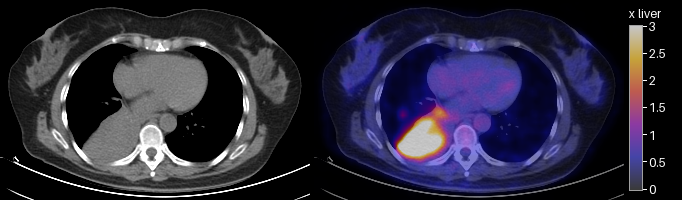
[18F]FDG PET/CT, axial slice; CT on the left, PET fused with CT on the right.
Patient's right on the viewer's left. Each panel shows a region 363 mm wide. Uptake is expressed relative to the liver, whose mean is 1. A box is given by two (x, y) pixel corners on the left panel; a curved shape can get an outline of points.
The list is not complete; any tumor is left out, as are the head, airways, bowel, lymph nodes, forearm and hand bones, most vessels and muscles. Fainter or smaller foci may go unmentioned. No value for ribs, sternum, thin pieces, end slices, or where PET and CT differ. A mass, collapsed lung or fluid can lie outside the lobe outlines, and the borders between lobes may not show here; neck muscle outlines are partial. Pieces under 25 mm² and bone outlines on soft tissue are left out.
The slice passes through the chest.
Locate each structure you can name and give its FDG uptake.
[{"structure": "left lower lobe", "location": "(165, 93)-(242, 161)", "uptake": "mean uptake 0.3 times the liver's"}, {"structure": "right middle lobe", "location": "(67, 45)-(132, 146) and (131, 122)-(135, 133)", "uptake": "mean uptake 0.3 times the liver's"}, {"structure": "left upper lobe", "location": "(188, 46)-(241, 102)", "uptake": "mean uptake 0.2 times the liver's"}, {"structure": "myocardium", "location": "outline (190, 59) (198, 60) (205, 66) (207, 86) (195, 105) (180, 108) (178, 104) (193, 98) (199, 90) (202, 80) (200, 69) (190, 64) (171, 77) (157, 78) (173, 66)"}, {"structure": "left atrium", "location": "(133, 90)-(176, 114)", "uptake": "mean uptake 0.7 times the liver's"}, {"structure": "right atrium", "location": "(113, 63)-(149, 97)", "uptake": "mean uptake 0.8 times the liver's"}, {"structure": "left ventricle", "location": "(154, 65)-(201, 103)", "uptake": "mean uptake 0.7 times the liver's"}, {"structure": "right ventricle", "location": "(138, 54)-(186, 80)", "uptake": "mean uptake 0.6 times the liver's"}, {"structure": "aorta", "location": "(159, 114)-(177, 132)", "uptake": "mean uptake 0.8 times the liver's"}, {"structure": "left deep back muscles", "location": "(156, 163)-(189, 178)", "uptake": "mean uptake 0.4 times the liver's"}, {"structure": "right deep back muscles", "location": "(118, 162)-(148, 177)", "uptake": "mean uptake 0.6 times the liver's"}, {"structure": "left scapula", "location": "(230, 145)-(244, 158)"}, {"structure": "right scapula", "location": "(53, 130)-(67, 147)"}, {"structure": "sternum", "location": "(148, 41)-(166, 50)"}, {"structure": "vertebrae (parts of two levels)", "location": "(140, 125)-(163, 158) and (141, 158)-(161, 169)"}, {"structure": "right ribs", "location": "(69, 63)-(78, 77) and (60, 86)-(67, 101) and (62, 111)-(67, 127) and (73, 142)-(90, 163) and (109, 146)-(139, 165)"}, {"structure": "left ribs", "location": "(238, 71)-(245, 84) and (243, 97)-(248, 112) and (236, 122)-(242, 138) and (163, 145)-(192, 165) and (210, 151)-(227, 165)"}]
Increased uptake in the chest, right of the midline, next to the right middle lobe covers (81, 106)-(134, 160) (peak over 3 x liver, where the scale ends).